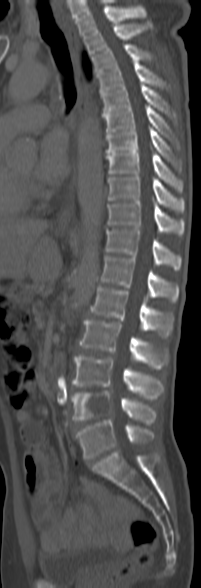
CT, curved sagittal reformat along the spine, bone window.
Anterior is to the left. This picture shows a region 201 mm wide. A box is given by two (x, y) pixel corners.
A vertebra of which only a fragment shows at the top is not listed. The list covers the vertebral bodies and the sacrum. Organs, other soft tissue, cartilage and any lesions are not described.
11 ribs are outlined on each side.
Levels are numbered from the top of the neck down, with 7 cervical, then 12 thoracic (whether or not they carry ribs), then lumbar. Counted this way, this spine has five lumbar vertebrae, the last being L5. Other ways of numbering can give other names.
Vertebral bodies, top to bottom:
C7: (70, 0)-(86, 14) (cut by the top edge)
T1: (78, 15)-(95, 32)
T2: (85, 34)-(104, 52)
T3: (95, 52)-(116, 70)
T4: (99, 71)-(122, 89)
T5: (103, 90)-(128, 111)
T6: (106, 111)-(134, 131)
T7: (108, 132)-(137, 149)
T8: (109, 153)-(139, 173)
T9: (109, 177)-(140, 199)
T10: (109, 204)-(140, 224)
T11: (106, 231)-(139, 254)
T12: (103, 258)-(134, 284)
L1: (95, 288)-(128, 317)
L2: (82, 321)-(119, 350)
L3: (76, 357)-(112, 385)
L4: (74, 391)-(108, 419)
L5: (79, 420)-(115, 458)
Sacrum and coccyx: (93, 450)-(176, 569)